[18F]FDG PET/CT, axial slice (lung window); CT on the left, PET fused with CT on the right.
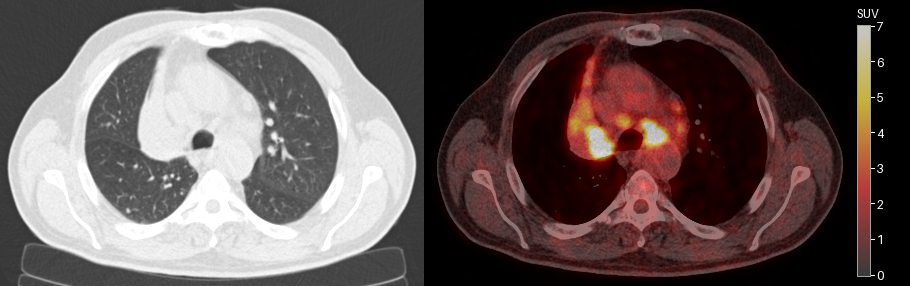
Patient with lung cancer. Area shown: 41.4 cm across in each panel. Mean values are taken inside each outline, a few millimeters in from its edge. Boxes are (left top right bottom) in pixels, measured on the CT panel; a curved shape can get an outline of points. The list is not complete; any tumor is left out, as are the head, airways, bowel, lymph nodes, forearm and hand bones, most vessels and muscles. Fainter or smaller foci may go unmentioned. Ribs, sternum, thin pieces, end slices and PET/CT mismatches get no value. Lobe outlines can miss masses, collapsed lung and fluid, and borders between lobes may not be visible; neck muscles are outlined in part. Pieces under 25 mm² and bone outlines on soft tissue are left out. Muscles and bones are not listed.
Chest.
The lower lobe of the left lung is at (242 173 315 223), mean SUV 0.5. The lower lobe of the right lung is at (85 138 198 223), mean SUV 0.5. Middle lobe of the right lung at (102 110 116 118) and (133 116 136 140). Upper lobe of the left lung, (206 41 338 201), mean SUV 0.5. Upper lobe of the right lung (85 47 161 143) and (170 156 196 175): mean SUV 0.5. Aorta, (182 67 229 111) and (216 144 253 180), mean SUV 1.8.
Increased uptake in the chest, right of the midline, next to the upper lobe of the right lung covers (141 98 187 160) (peak above the display maximum of SUV 7). A focus of increased uptake lies in the chest, near the midline, next to the aorta, at (211 119 240 148); peak above the display maximum of SUV 7. There is a focus of increased uptake in the chest, right of the midline (SUV up to 4.4 here), at (187 114 204 128). There is a focus of increased uptake in the chest, left of the midline (SUV up to 4.0 here), at (251 123 255 131). There is a focus of increased uptake in the chest, right of the midline, next to the upper lobe of the right lung (SUV up to 3.8 here), at (155 77 162 85).